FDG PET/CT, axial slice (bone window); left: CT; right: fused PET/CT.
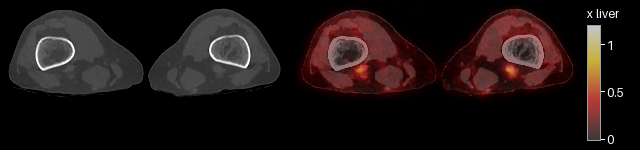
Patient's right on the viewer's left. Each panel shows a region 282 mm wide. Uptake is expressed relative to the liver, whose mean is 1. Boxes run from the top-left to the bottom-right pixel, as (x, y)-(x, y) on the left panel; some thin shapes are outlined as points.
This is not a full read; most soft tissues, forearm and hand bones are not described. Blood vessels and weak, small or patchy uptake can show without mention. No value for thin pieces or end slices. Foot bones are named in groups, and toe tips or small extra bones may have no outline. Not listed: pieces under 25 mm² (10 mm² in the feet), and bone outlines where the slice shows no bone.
Thighs.
Left femur, (209, 32)-(251, 67), mean uptake 0.1 times the liver's. Right femur (34, 36)-(74, 70): mean uptake 0.1 times the liver's.